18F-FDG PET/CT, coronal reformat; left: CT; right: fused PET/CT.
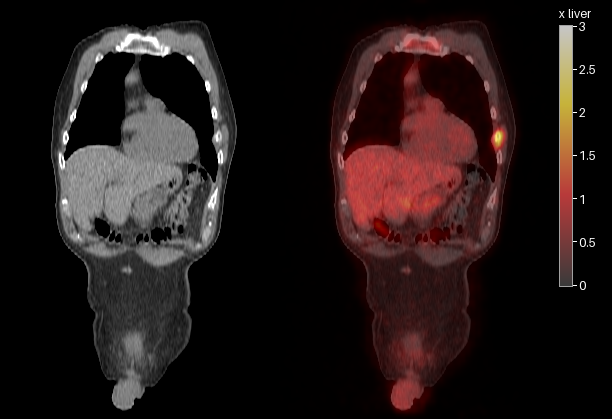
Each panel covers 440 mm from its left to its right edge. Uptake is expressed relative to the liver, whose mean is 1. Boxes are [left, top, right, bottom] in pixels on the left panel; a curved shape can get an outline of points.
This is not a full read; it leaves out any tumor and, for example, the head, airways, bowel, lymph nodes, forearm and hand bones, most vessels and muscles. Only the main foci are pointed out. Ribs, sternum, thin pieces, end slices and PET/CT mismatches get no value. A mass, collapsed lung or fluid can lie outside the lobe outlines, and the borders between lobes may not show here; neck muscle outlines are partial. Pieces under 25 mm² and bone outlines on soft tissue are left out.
The plane lies in the front part of the trunk.
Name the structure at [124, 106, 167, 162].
Right ventricle, mean uptake 0.7 times the liver's.
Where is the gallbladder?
At [89, 216, 94, 221].
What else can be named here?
Left ventricle: [166, 125, 193, 158]; mean uptake 0.7 times the liver's
Right lower lobe: [65, 147, 75, 158]
Left ribs: [187, 56, 193, 62] and [205, 81, 209, 90] and [211, 109, 216, 118] and [216, 131, 220, 140] and [218, 153, 222, 162] and [209, 191, 216, 208]
Right upper lobe: [83, 53, 134, 102]; mean uptake 0.2 times the liver's
Sternum: [121, 34, 161, 55]
Left upper lobe: outline 173,53 178,53 179,56 184,56 185,59 188,59 188,62 194,66 205,84 205,93 208,97 213,128 211,143 217,156 214,180 206,166 201,162 202,156 207,155 207,150 200,149 198,134 193,125 186,118 178,115 177,112 173,112 173,109 169,108 161,96 158,96 157,93 151,93 149,88 146,87 141,68 143,56 161,56 164,59 165,56 172,56; mean uptake 0.2 times the liver's
Liver: [66, 144, 180, 230]; mean uptake on this slice 0.9 times the whole liver's mean
Right ribs: [96, 56, 101, 62] and [81, 81, 86, 93] and [70, 113, 75, 121] and [64, 134, 68, 143] and [59, 153, 63, 168] and [63, 200, 66, 202]
Aorta: [126, 72, 137, 83]
Myocardium: outline 166,119 183,119 195,131 198,149 196,155 193,158 189,158 188,162 174,162 173,158 167,158 160,149 159,128; mean uptake 0.6 times the liver's
Right middle lobe: [67, 97, 122, 146]; mean uptake 0.2 times the liver's
Stomach: [129, 172, 182, 221]; mean uptake 0.8 times the liver's
Pulmonary artery: [146, 100, 162, 105]
Focal uptake in the chest, left of the midline, next to the left upper lobe, at [215, 131, 224, 146]: peak uptake 2.3 times the liver's mean.